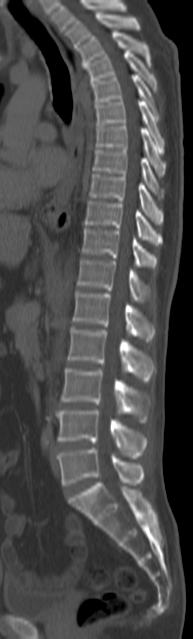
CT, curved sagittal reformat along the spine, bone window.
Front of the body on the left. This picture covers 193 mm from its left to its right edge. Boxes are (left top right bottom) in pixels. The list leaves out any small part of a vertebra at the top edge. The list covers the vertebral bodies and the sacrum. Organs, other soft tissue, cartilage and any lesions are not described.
Vertebral levels from the top down:
C7: (42 0 57 9) (only partly shown)
T1: (54 9 71 26)
T2: (69 24 88 43)
T3: (81 40 101 60)
T4: (87 60 112 80)
T5: (94 80 121 101)
T6: (96 102 125 124)
T7: (96 128 127 146)
T8: (95 153 127 173)
T9: (92 177 125 197)
T10: (86 203 122 225)
T11: (83 231 119 254)
T12: (78 261 115 287)
L1: (74 294 108 323)
L2: (69 330 105 360)
L3: (61 369 101 401)
L4: (58 411 96 440)
L5: (58 450 98 484)
Sacrum and coccyx: (67 480 169 617)